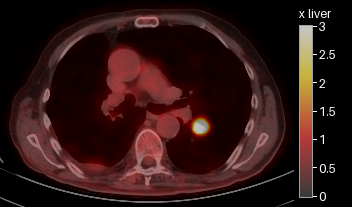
[18F]FDG PET/CT, axial view; PET fused with CT.
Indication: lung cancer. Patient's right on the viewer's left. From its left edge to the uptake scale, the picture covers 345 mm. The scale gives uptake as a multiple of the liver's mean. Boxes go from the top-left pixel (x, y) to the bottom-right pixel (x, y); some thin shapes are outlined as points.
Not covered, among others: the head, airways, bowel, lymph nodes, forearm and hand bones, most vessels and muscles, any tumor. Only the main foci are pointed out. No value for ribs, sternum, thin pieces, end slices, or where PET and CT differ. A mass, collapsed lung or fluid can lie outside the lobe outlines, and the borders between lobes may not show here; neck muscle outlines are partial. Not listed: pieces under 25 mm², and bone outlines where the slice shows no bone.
Chest.
[{"structure": "lower lobe of the left lung", "location": "(167, 120) to (244, 172)", "uptake": "about 0.3 x liver"}, {"structure": "lower lobe of the right lung", "location": "(50, 106) to (144, 170)", "uptake": "about 0.3 x liver"}, {"structure": "upper lobe of the left lung", "location": "(118, 25) to (250, 127)", "uptake": "about 0.2 x liver"}, {"structure": "upper lobe of the right lung", "location": "(47, 34) to (109, 118)", "uptake": "about 0.2 x liver"}, {"structure": "aorta", "location": "(109, 50) to (140, 79) and (156, 114) to (178, 138)", "uptake": "about 0.7 x liver"}, {"structure": "pulmonary artery", "location": "(140, 68) to (172, 103) and (179, 108) to (190, 118)", "uptake": "about 0.7 x liver"}, {"structure": "left paraspinal muscles", "location": "(152, 175) to (174, 186)"}, {"structure": "right paraspinal muscles", "location": "(119, 174) to (142, 186)"}, {"structure": "left scapula", "location": "(232, 133) to (267, 168)"}, {"structure": "right scapula", "location": "(27, 134) to (63, 167)"}, {"structure": "sternum", "location": "(135, 17) to (158, 27)"}, {"structure": "vertebrae (parts of two levels)", "location": "(121, 129) to (172, 178) and (145, 176) to (149, 184)", "uptake": "about 0.8 x liver"}, {"structure": "right ribs", "location": "(59, 38) to (79, 60) and (43, 89) to (49, 102) and (44, 115) to (50, 129) and (51, 140) to (60, 154) and (68, 163) to (83, 177)"}, {"structure": "left ribs", "location": "(207, 29) to (226, 46) and (245, 65) to (252, 79) and (251, 96) to (256, 109) and (245, 120) to (252, 135) and (224, 146) to (241, 170)"}]
Focal uptake in the left lung field, in or next to the lower lobe of the left lung, at (191, 117) to (209, 135): peak above the display maximum of 3 x liver.